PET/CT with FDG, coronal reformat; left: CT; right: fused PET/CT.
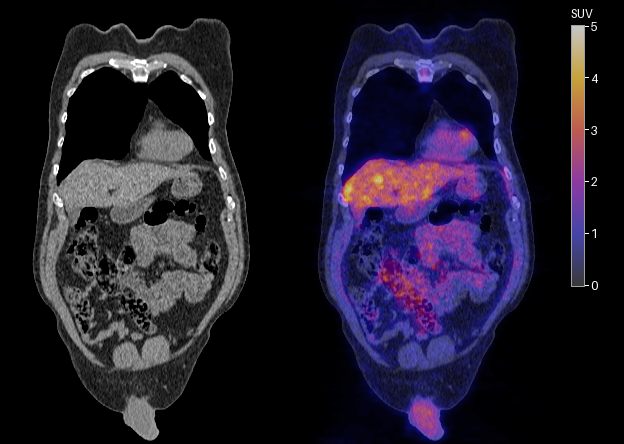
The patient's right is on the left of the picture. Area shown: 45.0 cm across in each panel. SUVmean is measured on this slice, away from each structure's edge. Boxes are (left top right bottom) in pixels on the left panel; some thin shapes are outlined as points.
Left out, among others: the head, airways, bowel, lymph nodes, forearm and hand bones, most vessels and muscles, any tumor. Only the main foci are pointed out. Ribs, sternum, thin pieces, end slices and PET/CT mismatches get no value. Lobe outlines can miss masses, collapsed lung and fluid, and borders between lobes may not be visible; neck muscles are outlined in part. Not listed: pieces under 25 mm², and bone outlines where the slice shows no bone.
The plane lies in the front part of the trunk.
Structures:
- Gallbladder: (68 208 77 218)
- Liver: (61 159 185 211); mean SUV 2.8
- Lower lobe of the right lung: (57 170 69 183)
- Middle lobe of the right lung: (59 114 141 171); mean SUV 0.4
- Upper lobe of the left lung: (148 71 210 158); mean SUV 0.3
- Upper lobe of the right lung: (67 67 146 117); mean SUV 0.3
- Stomach with its contents: (110 197 152 224) and (171 172 201 198); mean SUV 1.7
- Heart muscle: (173 129 194 153)
- Right ventricle: (139 120 182 162); mean SUV 1.7
- Sternum: (130 60 149 80)
- Right ribs: (81 69 92 78) and (67 88 74 96) and (61 112 66 123) and (57 139 63 145) and (54 163 58 173) and (53 193 61 205)
- Left ribs: (181 75 190 83) and (198 92 204 98) and (208 112 213 125) and (209 139 215 153) and (219 167 225 177) and (228 197 234 207)